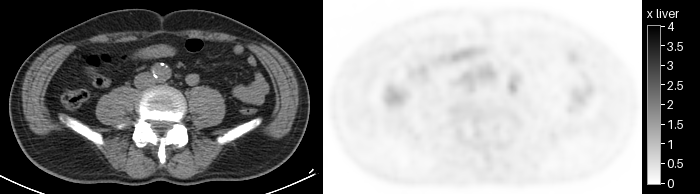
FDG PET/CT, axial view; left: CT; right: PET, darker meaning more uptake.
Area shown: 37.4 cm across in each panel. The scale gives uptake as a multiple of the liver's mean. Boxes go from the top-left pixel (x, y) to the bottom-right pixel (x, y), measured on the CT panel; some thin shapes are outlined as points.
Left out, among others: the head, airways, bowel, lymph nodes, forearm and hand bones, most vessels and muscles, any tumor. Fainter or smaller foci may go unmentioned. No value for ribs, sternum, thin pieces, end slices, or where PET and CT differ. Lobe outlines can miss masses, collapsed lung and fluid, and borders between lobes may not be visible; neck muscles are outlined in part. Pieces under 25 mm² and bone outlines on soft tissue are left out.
Level of the iliac crests.
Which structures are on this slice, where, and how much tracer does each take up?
The aorta is at (159, 64) to (168, 76). Left common iliac artery at (163, 70) to (168, 79). Inferior vena cava: (134, 72) to (154, 86). Left deep back muscles, (169, 141) to (218, 176), mean uptake 0.3 times the liver's. The right deep back muscles are at (104, 138) to (155, 175), mean uptake 0.3 times the liver's. Left psoas (187, 87) to (222, 124): mean uptake 0.3 times the liver's. The right psoas is at (96, 86) to (135, 123), mean uptake 0.3 times the liver's. The left ilium is at outline (257, 119) (259, 120) (258, 124) (240, 135) (229, 140) (219, 141) (220, 138) (230, 131). Right ilium at outline (71, 121) (78, 123) (98, 135) (100, 141) (94, 141) (74, 130) (68, 125). Vertebrae (parts of two levels) at outline (153, 112) (169, 113) (177, 116) (178, 119) (176, 121) (171, 118) (145, 118) (143, 121) (148, 127) (139, 133) (135, 141) (132, 137) (136, 125) (144, 113) and (173, 125) to (187, 144) and (137, 129) to (155, 146) and outline (173, 130) (178, 132) (181, 145) (178, 143) (165, 144) (163, 147) (164, 161) (161, 162) (159, 158) (161, 140) (165, 140).